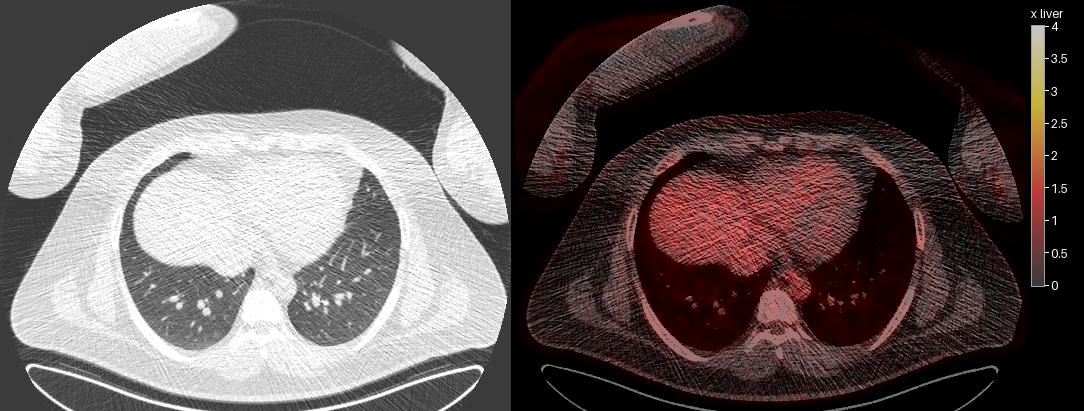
18F-FDG PET/CT, axial view (lung window); left: CT; right: fused PET/CT.
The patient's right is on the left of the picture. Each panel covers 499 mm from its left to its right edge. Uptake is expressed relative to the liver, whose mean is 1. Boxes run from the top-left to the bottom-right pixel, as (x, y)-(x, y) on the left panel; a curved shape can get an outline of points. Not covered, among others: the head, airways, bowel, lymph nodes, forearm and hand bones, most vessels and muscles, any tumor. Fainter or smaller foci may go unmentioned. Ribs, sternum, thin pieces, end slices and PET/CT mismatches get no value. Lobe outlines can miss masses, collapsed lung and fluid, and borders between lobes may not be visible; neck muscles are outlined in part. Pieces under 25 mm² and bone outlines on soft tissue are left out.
Lower chest and upper abdomen.
Liver, (139, 174)-(224, 256), here 1.0 times the whole liver's mean. Left lower lobe (287, 224)-(400, 345): mean uptake 0.3 times the liver's. Right lower lobe, (120, 213)-(253, 352), mean uptake 0.4 times the liver's. Right middle lobe: outline (183, 151) (199, 154) (204, 163) (160, 176) (145, 191) (136, 212) (125, 216) (129, 199) (142, 177) (172, 154). Left upper lobe (344, 170)-(397, 236): mean uptake 0.2 times the liver's. Myocardium, (271, 171)-(344, 260), mean uptake 0.5 times the liver's. Right atrium at (240, 228)-(255, 242). The left ventricle is at (291, 181)-(329, 242). Right ventricle, (236, 158)-(319, 228), mean uptake 0.8 times the liver's. Aorta, (275, 279)-(296, 299), mean uptake 0.9 times the liver's. Inferior vena cava (218, 247)-(251, 272): mean uptake 1.0 times the liver's. Left deep back muscles, (270, 343)-(312, 368), mean uptake 0.3 times the liver's. Right deep back muscles, (217, 343)-(259, 371), mean uptake 0.3 times the liver's. Sternum: (251, 141)-(267, 148). The vertebrae (parts of two levels) are at (243, 291)-(279, 322) and outline (277, 331) (281, 332) (284, 337) (282, 339) (273, 337) (266, 344) (259, 344) (255, 339) (248, 337) (239, 343) (236, 350) (231, 351) (231, 341) (245, 332) (267, 335) and (260, 348)-(267, 357), mean uptake 0.6 times the liver's. The right ribs are at (111, 209)-(121, 247) and outline (128, 300) (145, 325) (168, 348) (190, 359) (174, 359) (148, 340) (134, 322). The left ribs are at (350, 149)-(379, 171) and (399, 212)-(409, 247) and outline (397, 288) (395, 303) (381, 327) (361, 347) (354, 350) (373, 328) (391, 292) and (282, 325)-(296, 340).